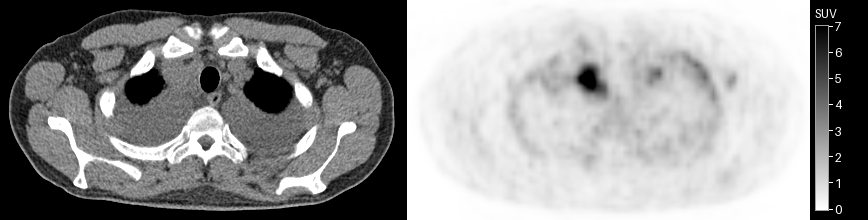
[18F]FDG PET/CT, transverse slice; left: CT; right: PET, darker meaning more uptake.
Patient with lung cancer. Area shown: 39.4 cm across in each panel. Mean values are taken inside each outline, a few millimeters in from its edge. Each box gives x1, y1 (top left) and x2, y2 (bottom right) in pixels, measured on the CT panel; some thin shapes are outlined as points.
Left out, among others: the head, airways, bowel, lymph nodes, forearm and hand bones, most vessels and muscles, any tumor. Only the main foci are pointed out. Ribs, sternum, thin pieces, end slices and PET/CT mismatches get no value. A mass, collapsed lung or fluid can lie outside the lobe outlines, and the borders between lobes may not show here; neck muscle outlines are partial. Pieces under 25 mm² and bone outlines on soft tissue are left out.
The slice passes through the thoracic inlet.
Right upper lobe at x1=126 y1=71 x2=160 y2=104. Left deep back muscles, x1=210 y1=157 x2=239 y2=184, SUVmean about 0.8. Right deep back muscles, x1=168 y1=156 x2=201 y2=182, SUVmean about 1.0. The left clavicle is at x1=219 y1=36 x2=249 y2=56, SUVmean about 1.4. The right clavicle is at x1=161 y1=35 x2=192 y2=57, SUVmean about 1.9. Left scapula outline 345,122 353,122 355,129 340,138 334,155 322,170 320,179 324,189 315,193 304,186 292,186 278,192 285,174 293,177 307,175 325,162 335,148 338,130: SUVmean about 0.9. Right scapula, outline 51,116 63,117 69,122 77,145 84,151 131,166 137,170 138,176 136,178 106,161 91,161 84,169 86,186 77,186 74,183 79,172 77,158 66,134 49,125, SUVmean about 0.9. Sternum at x1=211 y1=27 x2=232 y2=40 and x1=184 y1=27 x2=200 y2=39. Vertebrae (parts of two levels) x1=188 y1=107 x2=222 y2=127 and x1=168 y1=130 x2=240 y2=163: SUVmean about 1.6. Right ribs: x1=131 y1=53 x2=153 y2=76 and x1=100 y1=94 x2=113 y2=116 and outline 185,127 187,135 184,140 162,159 128,155 111,141 116,139 133,147 157,148 177,138. The left ribs are at x1=257 y1=48 x2=281 y2=75 and x1=296 y1=85 x2=312 y2=105 and x1=288 y1=126 x2=315 y2=158 and x1=224 y1=127 x2=246 y2=156.
A focus of increased uptake lies in the lower neck or upper chest, right of the midline, at x1=165 y1=62 x2=201 y2=99; peak over SUV 7, where the scale ends. A focus of increased uptake lies in the lower neck or upper chest, left of the midline, at x1=241 y1=67 x2=255 y2=83; peak SUV 4.4 in this picture. There is a focus of increased uptake in the lower neck or upper chest, left of the midline (peak SUV 4.1 in this picture), at x1=277 y1=56 x2=301 y2=84.